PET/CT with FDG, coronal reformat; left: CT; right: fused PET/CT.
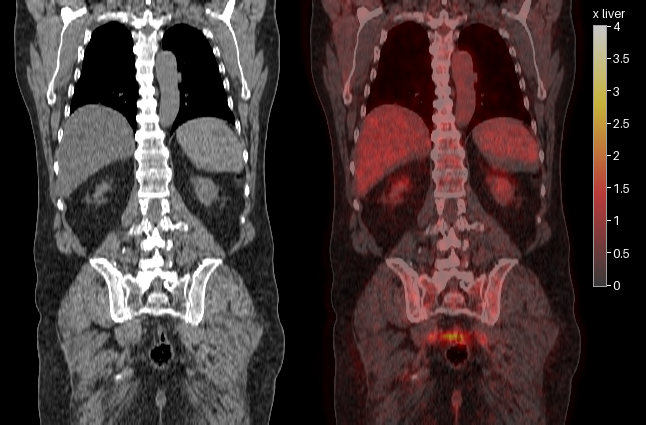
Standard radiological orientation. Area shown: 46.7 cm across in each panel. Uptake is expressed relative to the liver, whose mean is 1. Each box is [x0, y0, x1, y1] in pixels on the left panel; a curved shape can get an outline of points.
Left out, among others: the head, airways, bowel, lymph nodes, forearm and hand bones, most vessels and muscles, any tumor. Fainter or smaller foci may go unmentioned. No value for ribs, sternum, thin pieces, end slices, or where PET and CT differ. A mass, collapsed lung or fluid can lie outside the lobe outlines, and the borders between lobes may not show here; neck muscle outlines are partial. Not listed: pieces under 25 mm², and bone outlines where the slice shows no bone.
The plane lies in the back part of the trunk.
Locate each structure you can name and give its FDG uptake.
The left kidney is at [193, 178, 218, 205], mean uptake 1.0 times the liver's. Right kidney: [92, 181, 111, 202]. The liver is at [58, 106, 134, 196], mean uptake on this slice 1.0 times the whole liver's mean. Left lower lobe, outline 163,41 177,41 183,47 188,47 190,52 193,53 194,61 204,80 208,84 212,84 213,87 219,87 220,91 224,91 225,99 234,121 229,121 228,118 217,118 216,115 199,115 198,118 186,118 170,133 180,108 181,91 179,84 182,83 182,75 178,71 175,53 172,49 167,49 166,46 163,46, mean uptake 0.4 times the liver's. The right lower lobe is at [70, 44, 138, 130], mean uptake 0.4 times the liver's. Left upper lobe, outline 175,25 189,25 190,28 201,31 204,40 207,41 212,50 215,65 218,66 218,74 221,78 223,90 205,80 195,61 194,53 191,52 188,46 183,46 177,40 163,40 166,31 169,28 174,28, mean uptake 0.3 times the liver's. Right upper lobe [84, 22, 132, 55]: mean uptake 0.3 times the liver's. Spleen [176, 119, 243, 171]: mean uptake 0.8 times the liver's. The aorta is at [156, 50, 179, 127], mean uptake 0.8 times the liver's. Left deep back muscles, [167, 237, 196, 265] and [152, 0, 172, 18], mean uptake 0.5 times the liver's. Right deep back muscles, [123, 0, 144, 18] and [130, 253, 139, 258], mean uptake 0.5 times the liver's. The left gluteus maximus is at [185, 322, 259, 424], mean uptake 0.3 times the liver's. Right gluteus maximus, [62, 325, 133, 424], mean uptake 0.3 times the liver's. Left gluteus medius [206, 269, 248, 324]: mean uptake 0.3 times the liver's. The right gluteus medius is at [59, 266, 108, 330], mean uptake 0.3 times the liver's. The left psoas is at [172, 191, 185, 215]. Right psoas: [123, 194, 136, 227]. Left ilium [188, 259, 221, 324]: mean uptake 0.8 times the liver's. Right ilium, [90, 259, 127, 321], mean uptake 0.7 times the liver's. Sacrum [122, 275, 189, 321]: mean uptake 0.8 times the liver's. Left scapula, outline 228,0 235,0 232,9 232,15 229,19 229,24 232,28 233,33 235,34 240,68 249,91 249,96 247,97 247,99 244,99 244,97 242,96 241,72 238,65 238,56 236,44 233,40 233,34 231,33 228,25 225,24 225,22 222,21 221,18 214,18 213,15 209,15 209,12 206,11 206,9 210,9 211,12 223,12, mean uptake 0.4 times the liver's. Right scapula outline 62,6 70,6 71,9 85,9 85,11 83,12 83,15 77,15 76,18 73,18 72,21 70,21 69,24 67,24 64,28 61,37 61,46 58,53 58,71 53,78 53,93 55,99 51,105 51,103 48,102 47,91 48,84 50,83 54,72 56,71 56,62 63,27: mean uptake 0.5 times the liver's. Vertebrae (parts of 17 levels) [146, 0, 149, 5] and [144, 9, 152, 18] and [125, 12, 144, 27] and [150, 16, 170, 27] and [136, 31, 157, 49] and [136, 50, 155, 61] and [136, 62, 152, 77] and [139, 78, 152, 90] and [140, 91, 154, 102] and [141, 103, 156, 118] and [137, 122, 161, 136] and [138, 137, 165, 152] and [137, 153, 169, 174] and [138, 175, 169, 196] and [139, 200, 147, 211] and [161, 200, 168, 211] and [164, 216, 186, 230] and outline 142,219 146,219 148,234 152,234 154,228 156,228 161,240 164,241 164,246 157,246 155,243 151,249 147,249 145,243 147,234 145,230 142,230 141,233 130,233 133,225 140,225 and [141, 241, 145, 249] and [168, 241, 171, 249] and [144, 250, 163, 268] and [139, 259, 142, 268] and [142, 269, 172, 280]: mean uptake 0.8 times the liver's. Right ribs at [98, 12, 125, 21] and [84, 28, 90, 43] and [131, 28, 136, 40] and [78, 47, 83, 61] and [74, 69, 79, 80] and [68, 84, 73, 96] and [65, 106, 69, 118] and [58, 128, 61, 140] and [54, 162, 57, 174] and [58, 200, 61, 208]. The left ribs are at [204, 28, 212, 36] and [156, 31, 162, 40] and [213, 47, 219, 55] and [219, 62, 224, 74] and [224, 78, 228, 90] and [228, 97, 232, 108] and [236, 122, 240, 133] and [244, 150, 247, 161] and [245, 187, 248, 193].
Further areas of uptake in the abdomen or pelvis: [148, 334, 163, 340]; peak uptake 2.5 times the liver's mean.